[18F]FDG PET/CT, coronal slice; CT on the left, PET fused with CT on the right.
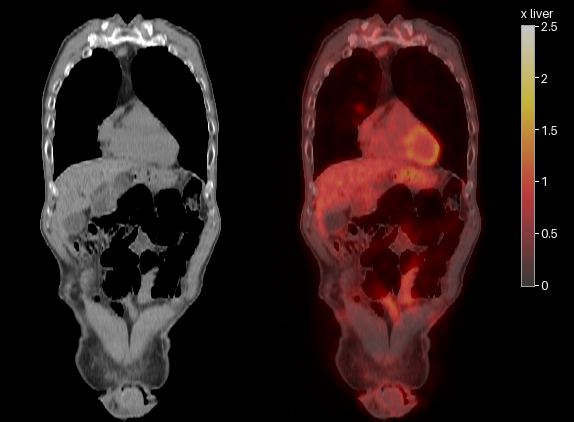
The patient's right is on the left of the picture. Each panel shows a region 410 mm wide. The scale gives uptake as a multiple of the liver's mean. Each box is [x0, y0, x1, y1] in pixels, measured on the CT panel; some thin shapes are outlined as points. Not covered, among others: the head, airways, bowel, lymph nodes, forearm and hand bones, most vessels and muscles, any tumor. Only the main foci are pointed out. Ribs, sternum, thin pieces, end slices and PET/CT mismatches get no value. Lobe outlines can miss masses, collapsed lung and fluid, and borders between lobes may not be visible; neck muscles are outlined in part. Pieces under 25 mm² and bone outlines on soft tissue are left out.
The plane lies in the front part of the trunk.
Gallbladder, [64, 213, 86, 233], about 0.3 x liver. The liver is at outline 104,159 130,159 131,163 142,163 142,165 138,165 137,168 129,168 128,171 119,171 112,180 105,180 104,183 101,183 100,187 93,191 88,208 82,208 81,212 72,212 71,215 63,219 63,227 67,233 66,237 61,237 61,234 53,227 61,172 69,169 70,166 76,166 77,163 103,163, mean uptake on this slice 0.9 times the whole liver's mean. Lower lobe of the left lung: [181, 156, 206, 180]. Lower lobe of the right lung [53, 141, 101, 177]: about 0.2 x liver. Middle lobe of the right lung, [54, 113, 107, 146], about 0.2 x liver. The upper lobe of the left lung is at [132, 47, 207, 162], about 0.2 x liver. The upper lobe of the right lung is at [56, 50, 120, 118], about 0.2 x liver. Stomach with its contents [91, 166, 177, 215]: about 0.9 x liver. The heart muscle is at [142, 128, 180, 165], about 1.1 x liver. The right atrium is at [97, 113, 115, 149], about 0.7 x liver. Left ventricle [151, 134, 175, 162]: about 0.8 x liver. The right ventricle is at [111, 106, 160, 162], about 0.7 x liver. The pulmonary artery is at [136, 103, 143, 108]. Left clavicle at [143, 25, 151, 37]. Right clavicle: [102, 25, 107, 30]. The sternum is at [107, 28, 147, 43]. Right ribs at [83, 50, 89, 55] and [65, 66, 72, 74] and [53, 81, 60, 90] and [48, 100, 54, 108] and [47, 116, 53, 127] and [45, 141, 52, 162]. Left ribs: [168, 47, 175, 52] and [186, 63, 192, 71] and [198, 81, 205, 90] and [205, 100, 209, 112] and [208, 122, 214, 133] and [208, 147, 214, 165] and [208, 181, 211, 183].